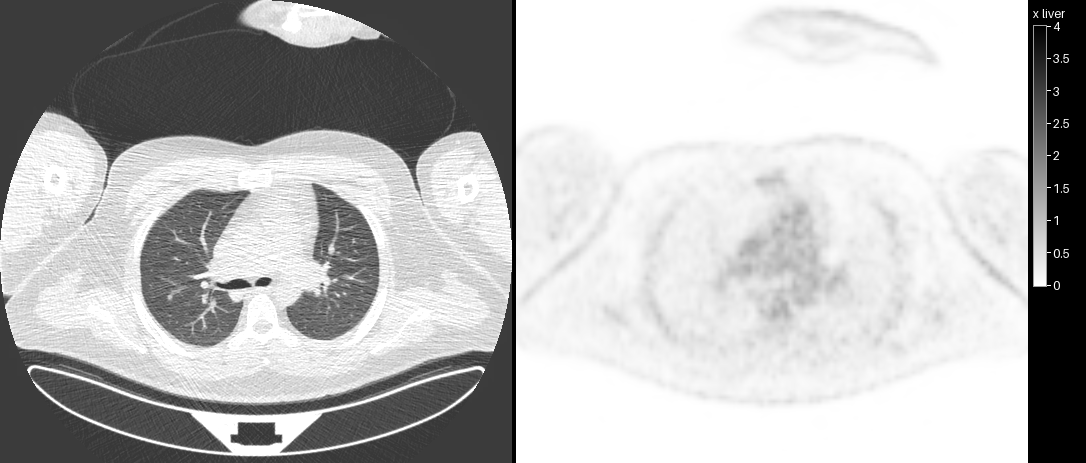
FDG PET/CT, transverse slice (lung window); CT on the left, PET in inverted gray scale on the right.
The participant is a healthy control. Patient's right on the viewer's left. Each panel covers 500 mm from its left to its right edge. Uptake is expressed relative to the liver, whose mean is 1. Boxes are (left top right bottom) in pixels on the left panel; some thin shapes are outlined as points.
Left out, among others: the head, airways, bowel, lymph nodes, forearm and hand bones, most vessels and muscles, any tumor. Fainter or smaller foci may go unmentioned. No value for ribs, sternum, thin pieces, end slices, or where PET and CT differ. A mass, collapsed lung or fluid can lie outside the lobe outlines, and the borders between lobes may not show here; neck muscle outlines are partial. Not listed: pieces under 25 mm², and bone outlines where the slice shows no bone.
Thoracic level.
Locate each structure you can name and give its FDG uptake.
[{"structure": "left lower lobe", "location": "(287 308 343 339)"}, {"structure": "left upper lobe", "location": "(287 184 378 332)", "uptake": "mean uptake 0.3 times the liver's"}, {"structure": "right upper lobe", "location": "(141 191 248 345)", "uptake": "mean uptake 0.3 times the liver's"}, {"structure": "aorta", "location": "(275 277 300 304) and (235 230 258 252)", "uptake": "mean uptake 0.9 times the liver's"}, {"structure": "pulmonary artery", "location": "(229 206 310 285)", "uptake": "mean uptake 0.9 times the liver's"}, {"structure": "left deep back muscles", "location": "(269 340 303 365)", "uptake": "mean uptake 0.4 times the liver's"}, {"structure": "right deep back muscles", "location": "(224 340 260 368)", "uptake": "mean uptake 0.3 times the liver's"}, {"structure": "left humerus", "location": "(457 174 478 203)", "uptake": "mean uptake 0.3 times the liver's"}, {"structure": "right humerus", "location": "(44 165 66 194)", "uptake": "mean uptake 0.3 times the liver's"}, {"structure": "left scapula", "location": "outline 419,309 426,309 429,313 428,316 420,321 409,322 393,341 374,352 372,351 378,344 392,339 407,319"}, {"structure": "right scapula", "location": "outline 91,305 107,311 116,329 144,351 140,351 126,341 111,323 89,312 88,308"}, {"structure": "sternum", "location": "(238 169 271 188)"}, {"structure": "vertebra", "location": "outline 257,295 265,295 271,301 277,325 296,338 296,345 286,344 280,336 265,340 248,336 237,348 231,348 229,343 248,327 249,303", "uptake": "mean uptake 1.0 times the liver's"}, {"structure": "right ribs", "location": "(135 212 157 254) and outline 134,295 159,330 190,356 164,347 147,330 138,314"}, {"structure": "left ribs", "location": "(361 208 384 247) and outline 383,291 385,291 384,303 373,325 359,340 346,344 354,339 361,323"}]